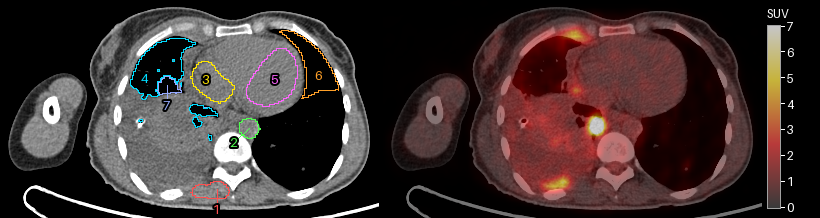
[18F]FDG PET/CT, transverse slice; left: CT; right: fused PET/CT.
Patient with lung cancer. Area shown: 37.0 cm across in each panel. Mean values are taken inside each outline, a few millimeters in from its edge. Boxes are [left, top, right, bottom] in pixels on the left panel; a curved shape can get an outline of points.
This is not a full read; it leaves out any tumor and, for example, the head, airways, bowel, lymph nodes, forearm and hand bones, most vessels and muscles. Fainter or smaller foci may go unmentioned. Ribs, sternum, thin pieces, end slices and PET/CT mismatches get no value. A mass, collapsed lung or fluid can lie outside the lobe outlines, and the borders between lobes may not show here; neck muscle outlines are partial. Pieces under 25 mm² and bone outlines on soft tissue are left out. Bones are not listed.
The slice passes through the chest.
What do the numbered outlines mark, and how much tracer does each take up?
1: right deep back muscles, SUVmean about 0.7
2: aorta, SUVmean about 1.3
3: right atrium, SUVmean about 1.1
4: right middle lobe, SUVmean about 1.1
5: left ventricle, SUVmean about 1.0
6: left upper lobe, SUVmean about 0.3
7: right lower lobe
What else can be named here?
Left lower lobe: [252, 90, 343, 189]; SUVmean about 0.4
Myocardium: outline 276,41 288,42 300,53 303,84 291,104 272,114 261,114 239,94 239,76 259,51; SUVmean about 0.8
Right ventricle: [209, 36, 275, 84]; SUVmean about 1.0
Inferior vena cava: [209, 99, 228, 106]
Left deep back muscles: [238, 181, 278, 200]; SUVmean about 0.5
There is a focus of increased uptake in the chest, right of the midline, next to the right middle lobe and the spine (peak over SUV 7, where the scale ends), at [202, 111, 224, 138]. Focal uptake in the chest, right of the midline, next to a right rib, at [159, 175, 187, 190]: peak SUV 5.6 in this picture. There is a focus of increased uptake in the chest, right of the midline, next to the right middle lobe (peak SUV 4.9 in this picture), at [176, 28, 205, 42]. A focus of increased uptake lies in the chest, right of the midline, at [170, 139, 176, 144]; peak SUV 2.8 in this picture.